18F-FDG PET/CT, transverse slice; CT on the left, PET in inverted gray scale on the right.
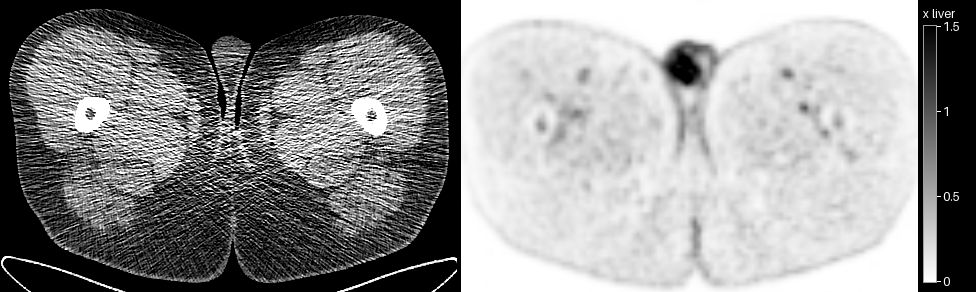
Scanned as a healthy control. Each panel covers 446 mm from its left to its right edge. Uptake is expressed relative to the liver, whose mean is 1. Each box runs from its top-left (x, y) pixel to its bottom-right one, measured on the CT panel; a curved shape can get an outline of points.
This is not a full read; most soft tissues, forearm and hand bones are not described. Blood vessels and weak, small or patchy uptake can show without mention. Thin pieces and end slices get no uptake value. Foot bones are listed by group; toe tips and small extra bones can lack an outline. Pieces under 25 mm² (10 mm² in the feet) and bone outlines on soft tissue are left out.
Thigh level.
Left gluteus maximus, (339, 159) to (400, 229), mean uptake 0.2 times the liver's. The right gluteus maximus is at (71, 176) to (127, 222), mean uptake 0.2 times the liver's. The left femur is at (351, 97) to (387, 135), mean uptake 0.3 times the liver's. The right femur is at (74, 95) to (110, 132), mean uptake 0.3 times the liver's.
A focus of increased uptake lies between the thighs, at (202, 42) to (246, 85); peak over 1.5 x liver, where the scale ends.